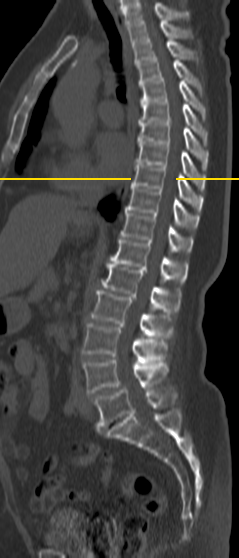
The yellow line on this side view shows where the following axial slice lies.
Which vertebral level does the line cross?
The line runs through the body of T9.
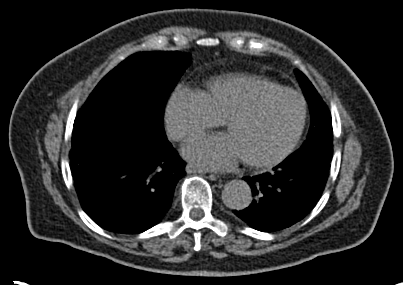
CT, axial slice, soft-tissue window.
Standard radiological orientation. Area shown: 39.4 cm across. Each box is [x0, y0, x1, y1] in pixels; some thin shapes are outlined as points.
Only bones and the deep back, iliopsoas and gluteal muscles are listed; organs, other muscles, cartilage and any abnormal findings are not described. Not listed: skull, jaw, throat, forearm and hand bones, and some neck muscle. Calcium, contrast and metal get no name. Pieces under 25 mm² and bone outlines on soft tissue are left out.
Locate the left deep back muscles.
At [202, 233, 246, 250].
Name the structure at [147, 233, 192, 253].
Right deep back muscles.
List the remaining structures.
Right 8th rib: [79, 213, 111, 238]
Left 9th rib: [241, 228, 271, 239]
Right 9th rib: [141, 222, 170, 236]
T9 vertebra: [169, 177, 226, 238]
Left 6th rib: [332, 105, 340, 136]
Left 7th rib: [330, 152, 338, 181]
Right 6th rib: [65, 103, 75, 141]
Right 7th rib: [62, 162, 71, 188]
Left 8th rib: [301, 194, 328, 225]
Part of T8: [195, 233, 200, 249]